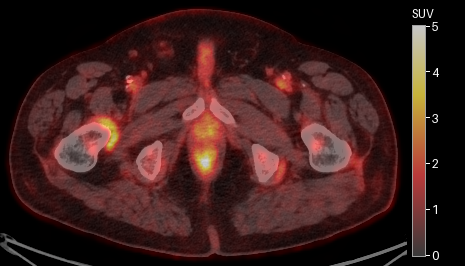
FDG PET/CT, axial view; PET fused with CT.
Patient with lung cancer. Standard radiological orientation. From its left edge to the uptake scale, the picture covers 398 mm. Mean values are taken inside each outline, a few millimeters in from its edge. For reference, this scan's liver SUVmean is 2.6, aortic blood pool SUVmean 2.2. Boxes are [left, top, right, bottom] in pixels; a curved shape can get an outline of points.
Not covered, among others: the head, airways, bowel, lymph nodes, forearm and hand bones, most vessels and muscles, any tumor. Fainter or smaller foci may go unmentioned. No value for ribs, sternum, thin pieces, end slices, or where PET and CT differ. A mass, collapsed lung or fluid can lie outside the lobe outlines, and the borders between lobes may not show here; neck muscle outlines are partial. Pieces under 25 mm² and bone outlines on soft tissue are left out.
The slice passes through the pelvis.
| Structure | Location | Uptake |
|---|---|---|
| left gluteus maximus | [235, 174, 360, 233] | SUVmean 0.6 |
| right gluteus maximus | [54, 175, 187, 234] | SUVmean 0.6 |
| left iliopsoas | [302, 91, 319, 118] | SUVmean 0.6 |
| right iliopsoas | [90, 88, 113, 118] | SUVmean 0.6 |
| left ischium | [252, 144, 278, 182] | SUVmean 1.2 |
| left pubic bone | [210, 97, 235, 128] | SUVmean 1.0 |
| right ischium | [136, 141, 161, 179] | SUVmean 1.2 |
| right pubic bone | [183, 98, 203, 120] | SUVmean 0.9 |
| left femur | [301, 123, 350, 171] | SUVmean 0.6 |
| right femur | [55, 122, 110, 171] | SUVmean 0.6 |
There is also increased uptake at [200, 155, 209, 167] (peak above SUV 5, the top of the scale), outside the named organs.